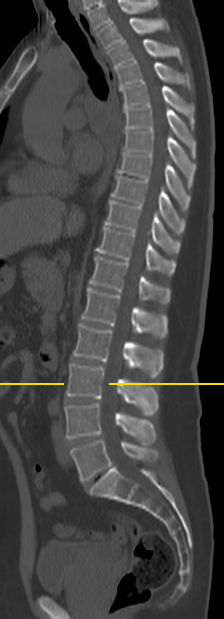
The yellow line on this side view shows where the following axial slice lies.
Level: L3.
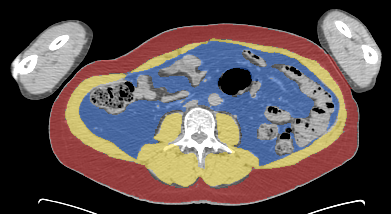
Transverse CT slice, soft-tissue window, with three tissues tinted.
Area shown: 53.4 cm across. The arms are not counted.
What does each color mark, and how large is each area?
Yellow: skeletal muscle, 162 cm²
Blue: visceral fat, 208 cm²
Red: subcutaneous fat, 251 cm²